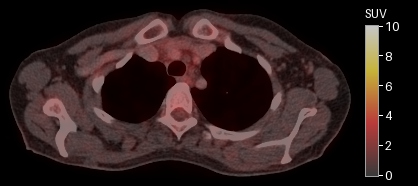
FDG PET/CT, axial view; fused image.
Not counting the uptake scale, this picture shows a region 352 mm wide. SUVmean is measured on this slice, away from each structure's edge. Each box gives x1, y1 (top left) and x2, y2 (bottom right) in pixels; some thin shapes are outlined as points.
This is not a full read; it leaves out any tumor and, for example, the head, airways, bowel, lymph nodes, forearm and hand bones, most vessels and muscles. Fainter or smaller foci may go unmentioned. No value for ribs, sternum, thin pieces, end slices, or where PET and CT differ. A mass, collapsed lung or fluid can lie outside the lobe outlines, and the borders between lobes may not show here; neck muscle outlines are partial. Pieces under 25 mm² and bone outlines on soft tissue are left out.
Thoracic level.
[{"structure": "left upper lobe", "location": "x1=192 y1=48 x2=271 y2=129", "uptake": "SUVmean about 0.5"}, {"structure": "right upper lobe", "location": "x1=102 y1=56 x2=174 y2=121", "uptake": "SUVmean about 0.4"}, {"structure": "left deep back muscles", "location": "x1=183 y1=130 x2=209 y2=149", "uptake": "SUVmean about 0.7"}, {"structure": "right deep back muscles", "location": "x1=144 y1=125 x2=174 y2=146", "uptake": "SUVmean about 0.6"}, {"structure": "left clavicle", "location": "x1=193 y1=19 x2=219 y2=39", "uptake": "SUVmean about 1.3"}, {"structure": "right clavicle", "location": "x1=133 y1=20 x2=166 y2=44", "uptake": "SUVmean about 1.2"}, {"structure": "left scapula", "location": "outline 303,108 313,108 315,113 301,121 288,150 290,159 282,162 282,146 262,145 287,136"}, {"structure": "right scapula", "location": "x1=43 y1=98 x2=76 y2=156", "uptake": "SUVmean about 1.1"}, {"structure": "vertebra", "location": "x1=158 y1=85 x2=195 y2=137", "uptake": "SUVmean about 1.7"}, {"structure": "right ribs", "location": "x1=116 y1=55 x2=131 y2=67 and x1=93 y1=78 x2=103 y2=92 and x1=95 y1=108 x2=112 y2=121"}, {"structure": "left ribs", "location": "x1=226 y1=39 x2=240 y2=52 and x1=258 y1=56 x2=271 y2=74 and x1=270 y1=93 x2=280 y2=109 and x1=207 y1=125 x2=255 y2=138"}]